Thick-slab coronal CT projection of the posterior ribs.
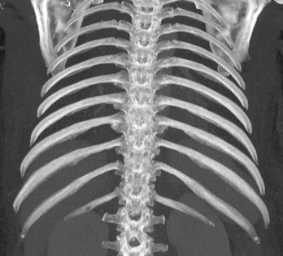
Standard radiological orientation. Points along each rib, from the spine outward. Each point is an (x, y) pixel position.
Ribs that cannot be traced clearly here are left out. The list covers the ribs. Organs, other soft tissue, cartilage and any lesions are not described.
Left 1st rib: (199, 7)
Right 2nd rib: (78, 8)
Left 2nd rib: (218, 16)
Right 3rd rib: (120, 7) (77, 17)
Left 3rd rib: (177, 11) (197, 17) (217, 26)
Right 4th rib: (117, 24) (96, 26) (74, 34)
Left 4th rib: (175, 28) (195, 31) (215, 41)
Right 5th rib: (115, 41) (94, 43) (72, 52)
Left 5th rib: (173, 43) (193, 48) (213, 57)
Right 6th rib: (113, 58) (92, 62) (71, 70)
Left 6th rib: (171, 61) (192, 65) (212, 75)
Right 7th rib: (112, 77) (91, 81) (70, 89)
Left 7th rib: (170, 79) (191, 84) (212, 94)
Right 8th rib: (112, 98) (91, 101) (69, 109)
Left 8th rib: (170, 101) (190, 107) (211, 117)
Right 9th rib: (111, 120) (90, 123) (69, 132)
Left 9th rib: (169, 122) (190, 130) (210, 140)
Right 10th rib: (110, 144) (89, 150) (68, 159)
Left 10th rib: (168, 144) (189, 152) (209, 163)
Right 11th rib: (109, 167) (87, 177) (65, 191)
Left 11th rib: (167, 168) (187, 181) (207, 195)
Right 12th rib: (107, 197) (85, 208)
Left 12th rib: (165, 201) (185, 208) (205, 219)